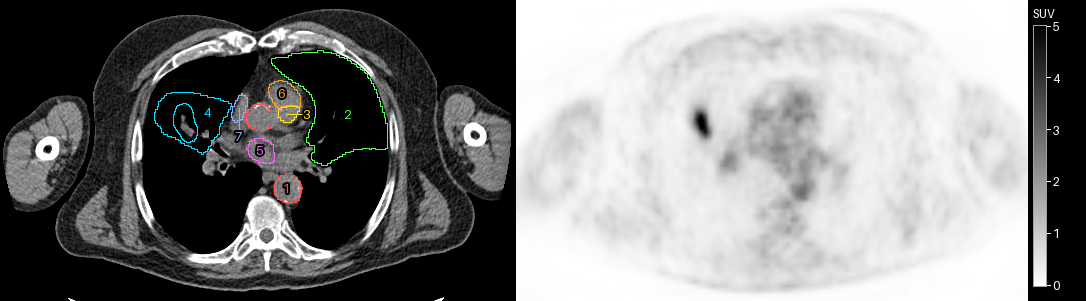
FDG PET/CT, axial view; left: CT; right: PET, darker meaning more uptake.
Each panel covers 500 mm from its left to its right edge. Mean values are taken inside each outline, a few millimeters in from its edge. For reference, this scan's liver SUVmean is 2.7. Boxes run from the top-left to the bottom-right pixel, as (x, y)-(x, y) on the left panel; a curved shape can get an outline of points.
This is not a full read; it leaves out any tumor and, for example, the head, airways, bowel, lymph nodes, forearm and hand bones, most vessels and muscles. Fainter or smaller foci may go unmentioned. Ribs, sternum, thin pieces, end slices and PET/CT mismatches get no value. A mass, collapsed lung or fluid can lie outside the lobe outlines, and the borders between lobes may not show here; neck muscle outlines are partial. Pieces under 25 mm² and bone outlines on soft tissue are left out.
Thoracic level.
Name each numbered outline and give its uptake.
1: aorta, SUVmean 2.0, below the liver
2: left upper lobe, SUVmean 0.4, well below the liver
3: pulmonary artery
4: right middle lobe, SUVmean 0.6, well below the liver
5: left atrium, SUVmean 2.1, below the liver
6: right ventricular outflow tract at its junction with the pulmonary artery, SUVmean 1.8, below the liver
7: right atrium
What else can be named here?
Left lower lobe: (292, 149)-(387, 248); SUVmean 0.4, well below the liver
Right lower lobe: (144, 135)-(260, 253); SUVmean 0.5, well below the liver
Right upper lobe: outline (254, 52) (256, 63) (233, 102) (200, 92) (166, 92) (157, 101) (153, 112) (154, 123) (162, 136) (144, 139) (152, 93) (167, 73) (203, 58) (220, 60); SUVmean 0.5, well below the liver
Left deep back muscles: (272, 252)-(310, 271); SUVmean 0.9
Right deep back muscles: (228, 252)-(262, 271); SUVmean 1.0
Left humerus: (464, 123)-(486, 146); SUVmean 0.7
Right humerus: (35, 136)-(58, 160); SUVmean 0.9
Sternum: (239, 30)-(280, 50)
Vertebra: (235, 197)-(299, 259) and (262, 251)-(272, 270)
Right ribs: (152, 53)-(183, 83) and (132, 123)-(140, 162) and (137, 186)-(153, 228) and outline (246, 224) (249, 234) (227, 262) (198, 262) (189, 259) (191, 255) (214, 254) (225, 249) (239, 236)
Left ribs: outline (334, 40) (359, 58) (373, 72) (374, 77) (369, 76) (369, 73) (353, 60) (335, 51) and (391, 115)-(397, 151) and outline (391, 181) (393, 186) (387, 208) (373, 231) (363, 240) (368, 233) (369, 221) and outline (285, 222) (300, 240) (316, 249) (327, 250) (330, 256) (313, 259) (302, 256) (284, 234)
Focal uptake in the right lung field, in or next to the right middle lobe, at (180, 113)-(191, 134): peak above SUV 5, the top of the scale.